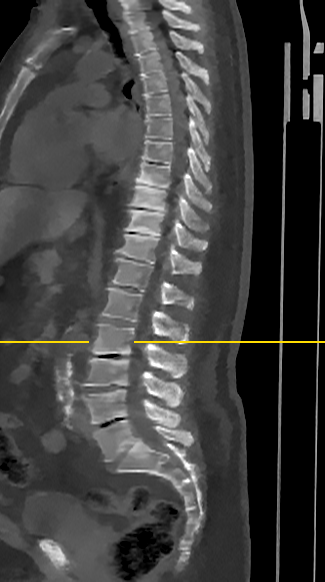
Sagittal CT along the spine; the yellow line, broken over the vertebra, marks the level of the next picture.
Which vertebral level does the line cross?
The line runs through the body of L2.
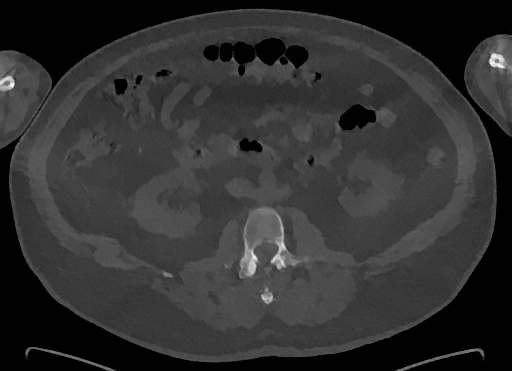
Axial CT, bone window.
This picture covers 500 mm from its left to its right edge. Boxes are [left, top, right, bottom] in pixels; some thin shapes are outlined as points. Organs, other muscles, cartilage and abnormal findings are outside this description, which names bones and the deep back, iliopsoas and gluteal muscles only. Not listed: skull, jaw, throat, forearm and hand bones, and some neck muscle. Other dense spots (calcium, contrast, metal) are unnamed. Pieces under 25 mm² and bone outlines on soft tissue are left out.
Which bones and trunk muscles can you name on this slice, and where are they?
[{"structure": "part of L1", "location": "[262, 290, 272, 302] and [250, 265, 255, 275]"}, {"structure": "L2", "location": "[224, 207, 298, 278]"}, {"structure": "right rib 12", "location": "[163, 272, 173, 278]"}, {"structure": "left paraspinal muscles", "location": "[275, 263, 351, 321]"}, {"structure": "right paraspinal muscles", "location": "[175, 274, 259, 325]"}, {"structure": "left psoas muscle", "location": "[289, 209, 322, 251]"}, {"structure": "right psoas muscle", "location": "[220, 222, 237, 258]"}]